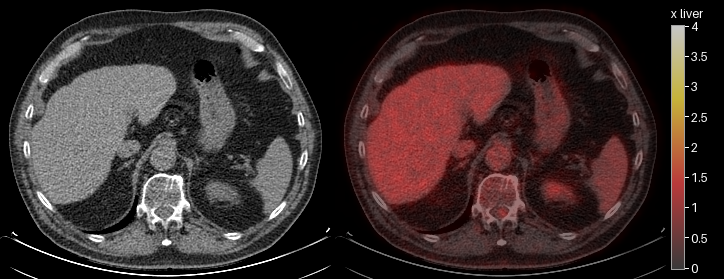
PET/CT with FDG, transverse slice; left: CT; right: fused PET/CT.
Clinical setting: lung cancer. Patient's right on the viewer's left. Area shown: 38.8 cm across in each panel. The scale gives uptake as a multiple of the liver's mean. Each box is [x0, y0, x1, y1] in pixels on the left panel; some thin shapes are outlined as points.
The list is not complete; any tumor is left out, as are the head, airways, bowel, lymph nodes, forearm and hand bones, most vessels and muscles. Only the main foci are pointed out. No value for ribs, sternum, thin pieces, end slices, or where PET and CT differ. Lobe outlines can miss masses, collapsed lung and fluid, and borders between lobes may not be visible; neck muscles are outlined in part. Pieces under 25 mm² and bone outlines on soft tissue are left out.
Abdominal level.
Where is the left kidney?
At [205, 180, 237, 201].
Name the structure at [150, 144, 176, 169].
Aorta, about 0.8 x liver.
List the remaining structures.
Stomach with its contents: [190, 57, 235, 148]; about 0.5 x liver
Right ribs: [26, 105, 32, 118] and [24, 142, 29, 157] and [37, 192, 52, 210] and [137, 208, 142, 215] and [89, 235, 103, 241]
Left ribs: [280, 72, 291, 88] and [298, 113, 303, 125] and [300, 152, 306, 168] and [269, 203, 284, 219] and [224, 233, 240, 239]
Right adrenal: [119, 158, 132, 169]
IVC: [117, 140, 140, 157]; about 0.9 x liver
Liver: [31, 64, 176, 204]; here 1.0 times the whole liver's mean
Right paraspinal muscles: [106, 227, 159, 253]; about 0.3 x liver
Left adrenal: [193, 152, 203, 164]
Vertebrae (parts of two levels): [142, 174, 184, 229] and [162, 240, 170, 244]; about 0.6 x liver
Lower lobe of the right lung: [105, 202, 136, 232]
Left paraspinal muscles: [173, 225, 223, 252]; about 0.2 x liver
Spleen: [252, 138, 292, 212]; about 0.7 x liver